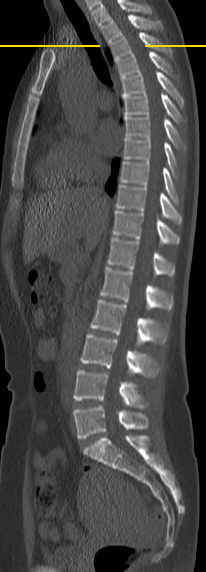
The yellow line on this side view shows where the following axial slice lies.
The line crosses the T3 vertebral body.
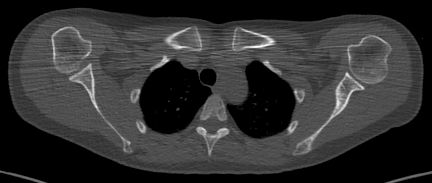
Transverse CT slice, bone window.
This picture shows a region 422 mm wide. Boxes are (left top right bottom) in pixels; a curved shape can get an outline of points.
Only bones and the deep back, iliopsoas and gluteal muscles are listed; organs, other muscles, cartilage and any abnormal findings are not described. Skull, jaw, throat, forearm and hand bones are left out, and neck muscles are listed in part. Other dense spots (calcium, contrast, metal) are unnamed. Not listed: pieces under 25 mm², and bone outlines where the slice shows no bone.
On this slice:
T3 vertebra: (200 97 226 120) and (197 131 227 154)
Part of T4: (217 127 227 133) and (197 127 206 131)
Left 1st rib: (263 60 281 74)
Left 2nd rib: (294 89 304 102)
Left 3rd rib: (288 121 296 134)
Right 1st rib: (150 55 169 69)
Right 2nd rib: (131 89 139 102)
Right 3rd rib: (136 121 146 133)
Left clavicle: (230 28 276 51)
Right clavicle: (163 27 203 51)
Left humerus: (347 34 391 83)
Right humerus: (51 26 91 73)
Left scapula: outline 346,71 364,88 351,94 347,106 330,121 306,152 295,153 297,143 329,116 334,106 334,86
Right scapula: outline 85,63 92,66 99,109 130,142 129,151 124,150 121,139 95,109 84,87 69,79 70,74
Left deep back muscles: (216 140 241 157)
Right deep back muscles: (179 137 206 157)